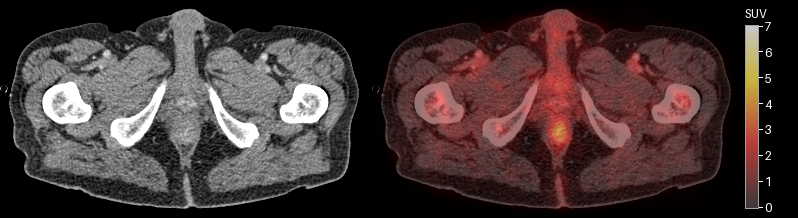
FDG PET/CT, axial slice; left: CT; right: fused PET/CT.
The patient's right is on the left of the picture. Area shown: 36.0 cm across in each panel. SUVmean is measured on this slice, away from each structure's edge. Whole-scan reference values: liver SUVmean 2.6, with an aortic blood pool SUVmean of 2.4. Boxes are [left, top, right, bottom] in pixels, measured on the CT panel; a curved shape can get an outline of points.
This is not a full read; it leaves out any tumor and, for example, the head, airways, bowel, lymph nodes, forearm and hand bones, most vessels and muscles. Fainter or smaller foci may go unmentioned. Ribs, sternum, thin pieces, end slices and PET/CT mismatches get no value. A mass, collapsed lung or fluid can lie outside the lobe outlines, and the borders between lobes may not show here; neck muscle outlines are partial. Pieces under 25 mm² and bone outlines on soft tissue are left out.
The slice passes through the pelvis.
Left gluteus maximus, [211, 134, 324, 192], SUVmean 0.7. The right gluteus maximus is at [43, 134, 164, 188], SUVmean 0.7. Right iliopsoas at [78, 80, 85, 85]. Left inferior pubic (ischiopubic) ramus and ischium outline 206,85 211,86 232,119 254,125 257,136 250,145 240,147 223,132: SUVmean 1.0. Right inferior pubic (ischiopubic) ramus and ischium outline 163,82 164,93 147,130 133,144 120,144 112,136 112,122 136,116 151,102: SUVmean 1.3. The left femur is at [280, 83, 327, 123], SUVmean 1.5. The right femur is at [42, 82, 90, 123], SUVmean 1.4.